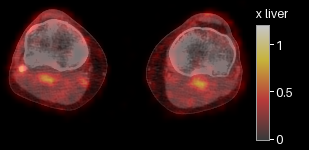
18F-FDG PET/CT, transverse slice; fused image.
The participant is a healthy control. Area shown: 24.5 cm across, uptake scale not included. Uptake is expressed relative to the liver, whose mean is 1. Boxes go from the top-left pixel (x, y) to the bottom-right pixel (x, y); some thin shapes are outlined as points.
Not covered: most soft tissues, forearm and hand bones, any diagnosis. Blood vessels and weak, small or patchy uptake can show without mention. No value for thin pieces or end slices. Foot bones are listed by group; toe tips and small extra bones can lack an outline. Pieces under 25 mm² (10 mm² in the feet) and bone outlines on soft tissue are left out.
At or near the knees.
Right fibula at (19, 62) to (29, 70). Left tibia (169, 27) to (234, 76): mean uptake 0.1 times the liver's. Right tibia, (24, 19) to (88, 70), mean uptake 0.1 times the liver's.